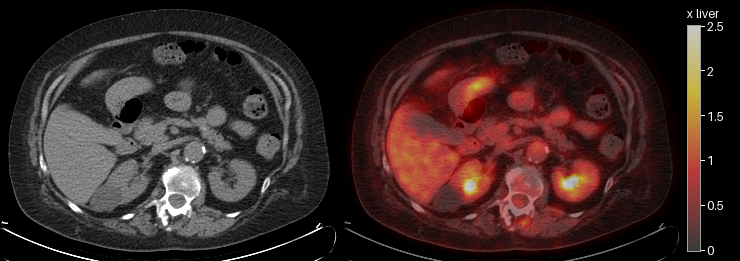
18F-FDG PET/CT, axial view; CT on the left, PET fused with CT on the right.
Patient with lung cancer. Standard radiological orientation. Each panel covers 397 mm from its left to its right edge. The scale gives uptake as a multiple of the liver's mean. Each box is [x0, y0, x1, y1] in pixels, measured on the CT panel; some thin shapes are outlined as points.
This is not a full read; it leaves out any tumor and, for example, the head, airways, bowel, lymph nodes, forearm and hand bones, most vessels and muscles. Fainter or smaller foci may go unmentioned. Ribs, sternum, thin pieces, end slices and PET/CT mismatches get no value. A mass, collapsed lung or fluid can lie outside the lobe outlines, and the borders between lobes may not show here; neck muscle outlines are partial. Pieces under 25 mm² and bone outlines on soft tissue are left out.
Abdominal level.
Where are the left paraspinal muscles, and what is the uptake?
At [176, 214, 225, 236]; about 0.5 x liver.
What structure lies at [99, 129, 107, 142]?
Gallbladder.
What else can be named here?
Vertebra: [145, 168, 199, 216]; about 0.6 x liver
IVC: [152, 140, 170, 151]
Right kidney: [94, 159, 150, 208]; about 1.0 x liver
Portal or splenic vein: [174, 120, 192, 126]
Right paraspinal muscles: [115, 213, 160, 233]; about 0.3 x liver
Stomach with its contents: [106, 77, 152, 114]; about 1.1 x liver
Aorta: [183, 141, 205, 162]; about 0.8 x liver
Pancreas: [134, 117, 174, 144] and [190, 117, 232, 149]; about 0.7 x liver
Right ribs: [40, 156, 45, 170] and [68, 202, 80, 212] and [121, 214, 132, 218]
Left kidney: [208, 159, 255, 201]; about 1.2 x liver
Liver: [43, 103, 116, 204] and [80, 70, 107, 85]; mean uptake on this slice 0.9 times the whole liver's mean
Left ribs: [261, 178, 269, 192] and [227, 212, 239, 216]
On PET there is increased uptake at [220, 176, 235, 188], in or next to the left kidney (peak above the display maximum of 2.5 x liver). Increased uptake in or close to the right kidney lies at [122, 180, 131, 191]; peak above the display maximum of 2.5 x liver.